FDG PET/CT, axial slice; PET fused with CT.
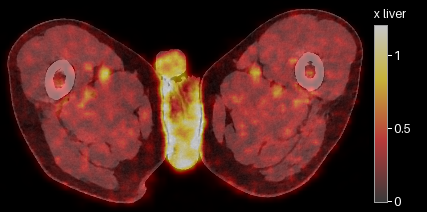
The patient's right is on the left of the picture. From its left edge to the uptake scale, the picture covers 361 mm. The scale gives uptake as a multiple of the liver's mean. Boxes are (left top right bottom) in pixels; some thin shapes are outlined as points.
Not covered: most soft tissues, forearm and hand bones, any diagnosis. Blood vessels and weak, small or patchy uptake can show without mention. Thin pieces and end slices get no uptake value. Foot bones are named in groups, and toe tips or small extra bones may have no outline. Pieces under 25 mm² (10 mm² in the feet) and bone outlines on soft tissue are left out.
The slice passes through the thighs.
Outlined structures:
Left gluteus maximus: (300 115 322 155); about 0.3 x liver
Right gluteus maximus: (58 138 109 181) and (50 124 54 132); about 0.3 x liver
Left femur: (296 51 324 89); about 0.2 x liver
Right femur: (45 57 75 99); about 0.3 x liver
An area of increased uptake lies between the thighs, covering (160 55 204 169); peak above the display maximum of 1.2 x liver.